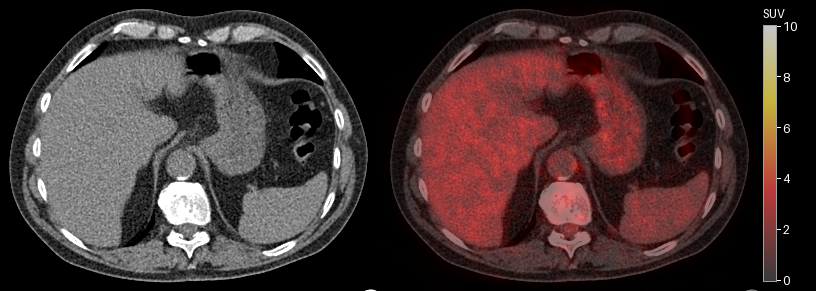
PET/CT with FDG, axial slice; CT on the left, PET fused with CT on the right.
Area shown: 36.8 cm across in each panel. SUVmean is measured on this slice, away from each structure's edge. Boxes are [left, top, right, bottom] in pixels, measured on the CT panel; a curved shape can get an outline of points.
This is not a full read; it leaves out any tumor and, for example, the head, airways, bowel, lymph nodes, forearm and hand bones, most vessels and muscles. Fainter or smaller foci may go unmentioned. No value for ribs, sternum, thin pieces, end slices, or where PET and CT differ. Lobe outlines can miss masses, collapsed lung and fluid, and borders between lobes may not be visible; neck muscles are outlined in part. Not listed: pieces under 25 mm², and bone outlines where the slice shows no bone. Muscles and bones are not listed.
Level of the lung bases and upper abdomen.
Outlined structures:
Liver: [40, 50, 182, 246]; SUVmean 2.6
Right lower lobe: [143, 221, 153, 235]
Right middle lobe: [83, 48, 99, 61]
Left upper lobe: [277, 43, 319, 81]
Spleen: [239, 171, 327, 243]; SUVmean 1.8
Stomach: [177, 50, 264, 173]; SUVmean 2.1; in or next to it: peak SUV 4.2 in this picture
Aorta: [166, 150, 195, 178]; SUVmean 1.6
Inferior vena cava: [151, 133, 165, 146]